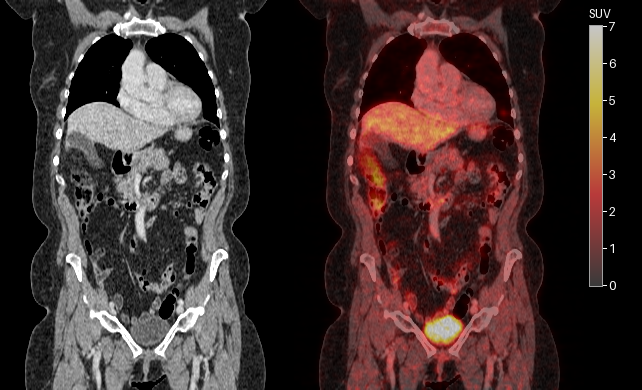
[18F]FDG PET/CT, coronal view; CT on the left, PET fused with CT on the right.
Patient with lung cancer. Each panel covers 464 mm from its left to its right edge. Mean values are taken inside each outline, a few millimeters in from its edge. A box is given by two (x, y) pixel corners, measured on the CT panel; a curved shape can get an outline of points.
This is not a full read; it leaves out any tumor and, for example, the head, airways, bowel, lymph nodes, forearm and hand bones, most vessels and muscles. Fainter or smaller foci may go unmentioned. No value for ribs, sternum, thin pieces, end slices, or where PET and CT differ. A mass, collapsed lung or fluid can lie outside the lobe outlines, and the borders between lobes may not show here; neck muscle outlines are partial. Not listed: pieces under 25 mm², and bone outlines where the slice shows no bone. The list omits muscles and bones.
The plane lies in the front part of the trunk.
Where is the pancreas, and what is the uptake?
Outline (154, 148) (162, 148) (164, 155) (168, 157) (166, 168) (156, 170) (152, 166) (148, 166) (144, 171) (136, 171) (132, 182) (133, 196) (132, 198) (124, 198) (123, 193) (116, 188) (117, 182) (126, 177) (131, 165) (137, 163); mean SUV 1.8.
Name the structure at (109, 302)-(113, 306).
Right external iliac or femoral artery.
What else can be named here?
Left ventricle: (169, 88)-(196, 117); mean SUV 1.6
Aorta: (121, 49)-(153, 100) and (135, 208)-(144, 239); mean SUV 2.0
Left external iliac or femoral artery: (177, 298)-(183, 305)
Right atrium: (116, 86)-(144, 117); mean SUV 1.9
Right ventricle: (140, 103)-(172, 125); mean SUV 2.3
Middle lobe of the right lung: (67, 82)-(118, 108); mean SUV 0.5
Stomach with its contents: (123, 141)-(153, 164) and (173, 126)-(191, 140); mean SUV 1.7
Heart muscle: (156, 82)-(202, 121); mean SUV 1.6
Right external iliac or femoral vein: (109, 307)-(114, 314)
Upper lobe of the right lung: (72, 36)-(131, 83); mean SUV 0.5
Left external iliac or femoral vein: (176, 304)-(183, 312)
Gallbladder: (67, 131)-(94, 156); mean SUV 1.8
Bladder: (130, 317)-(169, 344); peak above the display maximum of SUV 7
Lower lobe of the right lung: (65, 109)-(73, 117)
Upper lobe of the left lung: outline (165, 34) (183, 37) (204, 64) (215, 96) (215, 115) (218, 121) (210, 121) (203, 117) (201, 97) (188, 83) (184, 83) (173, 76) (171, 72) (156, 63) (149, 55) (145, 48) (148, 41); mean SUV 0.4
Liver: (65, 101)-(167, 151); mean SUV 3.2
Pulmonary trunk: (145, 64)-(165, 91); mean SUV 1.8
Portal or splenic vein: (136, 172)-(138, 175)
Lower lobe of the left lung: (215, 122)-(218, 125)